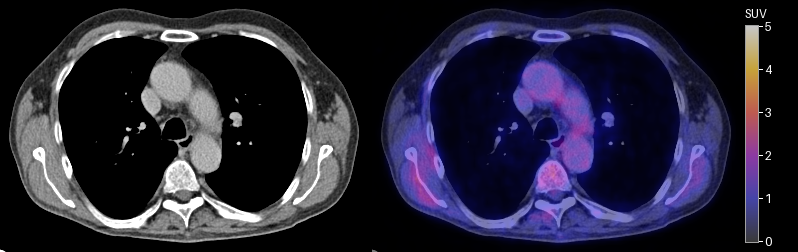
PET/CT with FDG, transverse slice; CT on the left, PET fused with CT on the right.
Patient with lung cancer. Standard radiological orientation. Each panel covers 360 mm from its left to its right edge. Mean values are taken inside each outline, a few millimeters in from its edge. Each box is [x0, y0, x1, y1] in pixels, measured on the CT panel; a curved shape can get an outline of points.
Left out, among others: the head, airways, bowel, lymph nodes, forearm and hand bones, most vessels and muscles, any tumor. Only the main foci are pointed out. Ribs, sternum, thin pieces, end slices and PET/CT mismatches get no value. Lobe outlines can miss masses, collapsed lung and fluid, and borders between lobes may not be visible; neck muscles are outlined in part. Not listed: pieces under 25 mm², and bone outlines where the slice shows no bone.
Chest.
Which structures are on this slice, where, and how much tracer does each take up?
[{"structure": "left lower lobe", "location": "[206, 163, 289, 210]", "uptake": "SUVmean 0.3"}, {"structure": "right lower lobe", "location": "outline 162,171 155,190 135,213 127,218 117,218 109,214 129,208"}, {"structure": "left upper lobe", "location": "[183, 35, 306, 181]", "uptake": "SUVmean 0.3"}, {"structure": "right upper lobe", "location": "[59, 37, 176, 214]", "uptake": "SUVmean 0.3"}, {"structure": "aorta", "location": "[151, 62, 192, 102] and [191, 134, 221, 173]", "uptake": "SUVmean 1.4"}, {"structure": "pulmonary artery", "location": "[193, 92, 215, 124]"}, {"structure": "left deep back muscles", "location": "[191, 209, 225, 230]", "uptake": "SUVmean 0.8"}, {"structure": "right deep back muscles", "location": "[153, 212, 181, 230]", "uptake": "SUVmean 1.2"}, {"structure": "left scapula", "location": "outline 323,145 330,146 331,151 319,164 318,178 306,196 294,203 294,200 302,196 314,182 317,175 319,151"}, {"structure": "right scapula", "location": "outline 39,147 44,151 45,170 49,180 60,195 70,200 73,206 66,204 47,181 42,163 33,154 34,150"}, {"structure": "sternum", "location": "[161, 30, 196, 41]"}, {"structure": "vertebrae (parts of two levels)", "location": "[165, 160, 198, 191] and [191, 197, 198, 201] and outline 199,198 202,202 190,212 187,224 181,214 163,207 166,200 177,205 185,205 196,202", "uptake": "SUVmean 1.9"}, {"structure": "right ribs", "location": "[96, 34, 113, 44] and [56, 63, 72, 93] and [56, 123, 61, 144] and [62, 157, 72, 177] and outline 159,201 157,208 139,226 113,227 103,222 91,210 108,220 130,220 144,214"}, {"structure": "left ribs", "location": "[243, 33, 276, 47] and [302, 83, 312, 113] and [302, 140, 309, 164] and [280, 178, 298, 204] and outline 202,193 239,211 256,215 258,219 248,221 225,216 207,201"}]